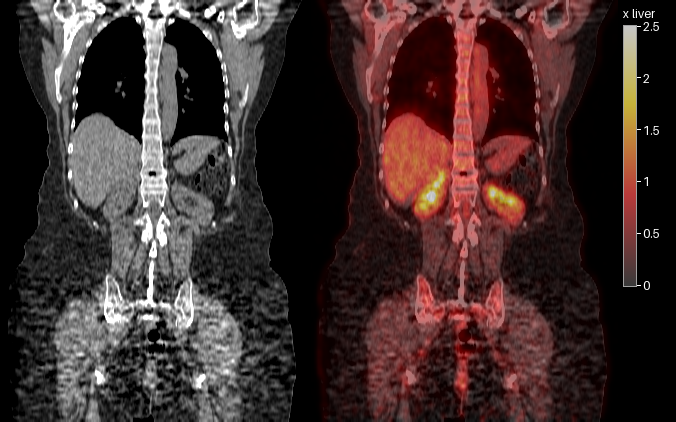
[18F]FDG PET/CT, coronal slice; CT on the left, PET fused with CT on the right.
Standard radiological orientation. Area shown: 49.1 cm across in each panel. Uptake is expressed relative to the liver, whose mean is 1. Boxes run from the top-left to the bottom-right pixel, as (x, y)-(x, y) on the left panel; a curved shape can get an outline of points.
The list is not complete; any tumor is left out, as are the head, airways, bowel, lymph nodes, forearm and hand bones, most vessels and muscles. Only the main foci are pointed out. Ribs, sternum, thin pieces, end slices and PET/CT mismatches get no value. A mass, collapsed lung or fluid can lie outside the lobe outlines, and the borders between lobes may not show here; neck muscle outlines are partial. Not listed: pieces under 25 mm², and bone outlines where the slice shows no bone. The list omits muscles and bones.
The plane lies in the back part of the trunk.
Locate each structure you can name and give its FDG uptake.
| Structure | Location | Uptake |
|---|---|---|
| left kidney | (171, 181)-(214, 224) | mean uptake 1.4 times the liver's |
| right kidney | (103, 172)-(135, 218) | mean uptake 1.7 times the liver's |
| liver | (71, 113)-(137, 208) | here 1.0 times the whole liver's mean |
| left lower lobe | (171, 72)-(227, 143) | mean uptake 0.2 times the liver's |
| right lower lobe | (75, 56)-(144, 140) | mean uptake 0.3 times the liver's |
| left upper lobe | (165, 19)-(220, 74) | mean uptake 0.2 times the liver's |
| right upper lobe | (81, 16)-(143, 71) | mean uptake 0.3 times the liver's |
| spleen | (172, 134)-(218, 174) | mean uptake 0.7 times the liver's |
| aorta | (161, 44)-(177, 143) | mean uptake 0.7 times the liver's |
| pulmonary artery | (182, 72)-(186, 77) | - |
Increased uptake in or close to the left kidney lies at (179, 191)-(184, 196), (189, 194)-(192, 199) and (196, 200)-(201, 202); highest among them: peak above 2.5 times the liver's mean, the top of the scale. On PET there is increased uptake at (114, 191)-(124, 202) and (122, 175)-(131, 187), in or next to the right kidney (highest among them: peak above 2.5 times the liver's mean, the top of the scale).